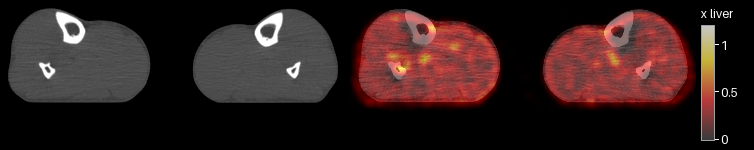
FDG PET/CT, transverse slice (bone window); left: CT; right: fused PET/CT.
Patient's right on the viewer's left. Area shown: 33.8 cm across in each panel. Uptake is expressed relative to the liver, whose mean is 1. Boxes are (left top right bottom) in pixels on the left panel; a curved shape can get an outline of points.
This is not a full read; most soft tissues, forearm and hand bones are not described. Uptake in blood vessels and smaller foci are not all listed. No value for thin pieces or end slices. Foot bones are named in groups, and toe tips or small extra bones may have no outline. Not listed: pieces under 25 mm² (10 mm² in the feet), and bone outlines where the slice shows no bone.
The slice passes through the lower legs.
On this slice:
- Left fibula: (286 61 300 78)
- Right fibula: (38 62 55 78)
- Left tibia: (254 12 283 47); mean uptake 0.2 times the liver's
- Right tibia: (55 11 85 45); mean uptake 0.2 times the liver's